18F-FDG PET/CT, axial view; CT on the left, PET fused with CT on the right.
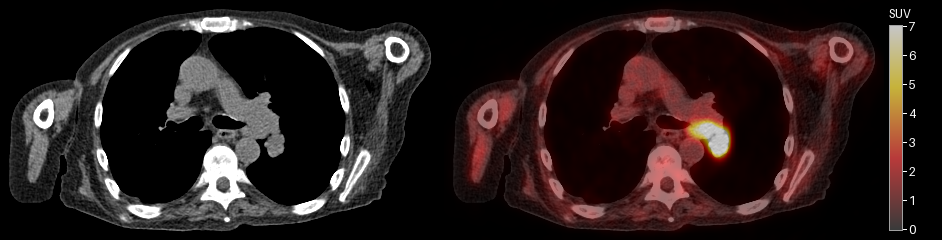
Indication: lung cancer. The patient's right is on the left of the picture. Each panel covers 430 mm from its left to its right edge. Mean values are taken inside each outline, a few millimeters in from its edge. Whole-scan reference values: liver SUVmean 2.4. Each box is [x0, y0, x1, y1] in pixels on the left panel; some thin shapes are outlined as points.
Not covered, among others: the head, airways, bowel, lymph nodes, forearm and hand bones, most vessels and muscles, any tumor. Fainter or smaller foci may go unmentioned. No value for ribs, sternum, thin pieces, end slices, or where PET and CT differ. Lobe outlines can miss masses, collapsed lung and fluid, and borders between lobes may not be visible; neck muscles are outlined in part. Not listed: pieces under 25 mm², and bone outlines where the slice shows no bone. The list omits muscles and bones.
Thoracic level.
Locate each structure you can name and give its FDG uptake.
| Structure | Location | Uptake |
|---|---|---|
| left lower lobe | [247, 123, 343, 202] | SUVmean about 0.3, well below the liver |
| right lower lobe | [134, 131, 210, 201] | SUVmean about 0.4, well below the liver |
| left upper lobe | [210, 28, 343, 130] | SUVmean about 0.3, well below the liver |
| right upper lobe | [100, 33, 198, 195] | SUVmean about 0.3, well below the liver |
| aorta | [181, 56, 218, 90] and [234, 137, 260, 164] | SUVmean about 1.4, below the liver |
| pulmonary artery | [217, 79, 275, 130] and [174, 111, 187, 116] | SUVmean about 1.3, below the liver |
A focus of increased uptake lies in the left lung field, in or next to the left lower lobe, at [243, 120, 286, 158]; peak over SUV 7, where the scale ends.